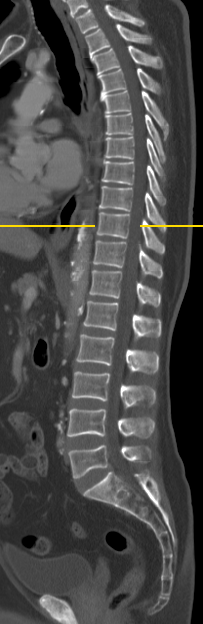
Sagittal CT along the spine; the yellow line, broken over the vertebra, marks the level of the next picture.
The line crosses the T10 vertebral body.
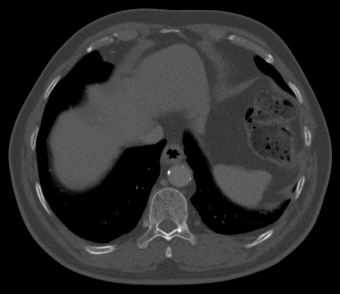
Transverse CT slice, bone window.
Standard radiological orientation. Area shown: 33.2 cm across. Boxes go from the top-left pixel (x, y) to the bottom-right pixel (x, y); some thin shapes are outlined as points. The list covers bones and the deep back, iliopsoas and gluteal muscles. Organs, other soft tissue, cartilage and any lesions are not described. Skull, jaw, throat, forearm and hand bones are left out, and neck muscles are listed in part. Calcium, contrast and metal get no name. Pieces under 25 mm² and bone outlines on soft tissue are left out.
[{"structure": "part of T9", "location": "(166, 245) to (171, 257)"}, {"structure": "T10 vertebra", "location": "(137, 188) to (196, 247)"}, {"structure": "left 7th rib", "location": "(289, 82) to (302, 103)"}, {"structure": "left 8th rib", "location": "(303, 127) to (310, 146)"}, {"structure": "left 9th rib", "location": "(296, 178) to (304, 198)"}, {"structure": "left 10th rib", "location": "(245, 230) to (271, 247)"}, {"structure": "right 7th rib", "location": "(45, 76) to (59, 98)"}, {"structure": "right 8th rib", "location": "(31, 128) to (37, 150)"}, {"structure": "right 9th rib", "location": "(35, 184) to (50, 215)"}, {"structure": "right 10th rib", "location": "(86, 245) to (114, 254)"}, {"structure": "left deep back muscles", "location": "(174, 241) to (230, 266)"}, {"structure": "right deep back muscles", "location": "(112, 241) to (164, 266)"}]